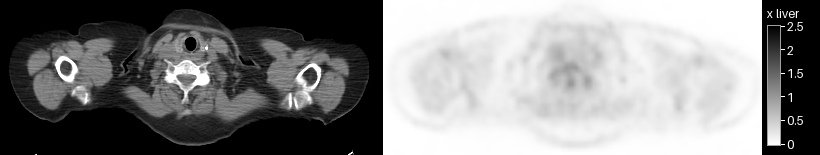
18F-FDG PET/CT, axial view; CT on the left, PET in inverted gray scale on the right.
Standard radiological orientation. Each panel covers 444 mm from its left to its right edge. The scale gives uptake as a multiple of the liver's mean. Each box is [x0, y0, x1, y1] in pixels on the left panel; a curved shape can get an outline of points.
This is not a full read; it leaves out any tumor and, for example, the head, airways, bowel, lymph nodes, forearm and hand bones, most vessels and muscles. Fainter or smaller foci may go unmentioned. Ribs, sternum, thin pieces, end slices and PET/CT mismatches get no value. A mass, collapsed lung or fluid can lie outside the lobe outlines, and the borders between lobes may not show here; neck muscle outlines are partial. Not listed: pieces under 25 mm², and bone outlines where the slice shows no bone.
Level of the lower cervical spine.
[{"structure": "left thyroid lobe", "location": "[200, 40, 204, 49]"}, {"structure": "right thyroid lobe", "location": "[174, 40, 178, 50]"}, {"structure": "left deep back muscles (part)", "location": "[194, 92, 208, 107]"}, {"structure": "right deep back muscles (part)", "location": "[163, 91, 176, 104]"}, {"structure": "left clavicle", "location": "[288, 97, 290, 105]"}, {"structure": "left humerus", "location": "[297, 63, 320, 94]", "uptake": "mean uptake 0.2 times the liver's"}, {"structure": "right humerus", "location": "[55, 55, 76, 81]", "uptake": "mean uptake 0.4 times the liver's"}, {"structure": "left scapula", "location": "[294, 93, 304, 104]"}, {"structure": "cervical vertebra", "location": "[165, 60, 209, 102]", "uptake": "mean uptake 0.9 times the liver's"}]